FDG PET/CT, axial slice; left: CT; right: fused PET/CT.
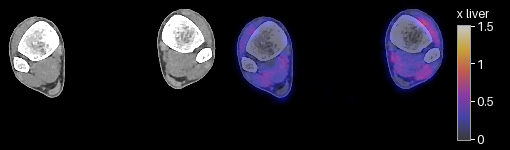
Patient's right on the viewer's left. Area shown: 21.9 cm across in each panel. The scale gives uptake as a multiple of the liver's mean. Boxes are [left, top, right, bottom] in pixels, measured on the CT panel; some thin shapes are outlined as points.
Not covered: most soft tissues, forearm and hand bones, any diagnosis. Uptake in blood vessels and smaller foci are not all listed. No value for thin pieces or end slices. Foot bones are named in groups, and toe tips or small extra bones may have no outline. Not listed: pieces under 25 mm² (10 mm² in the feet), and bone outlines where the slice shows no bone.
Lower legs.
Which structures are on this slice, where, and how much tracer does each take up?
Anatomy and uptake:
Left fibula: [197, 47, 212, 61]
Right fibula: [13, 56, 29, 72]
Left tibia: [162, 15, 204, 52]; mean uptake 0.1 times the liver's
Right tibia: [18, 21, 58, 60]; mean uptake 0.1 times the liver's